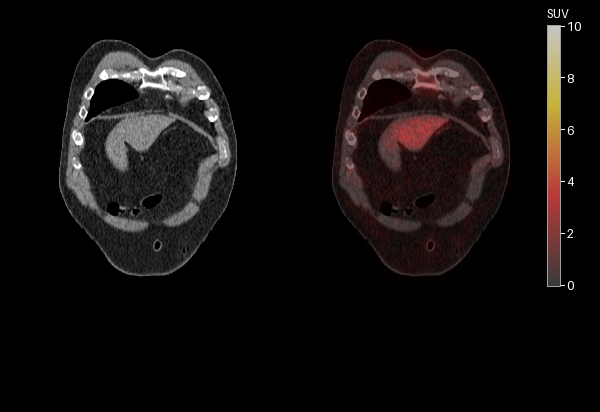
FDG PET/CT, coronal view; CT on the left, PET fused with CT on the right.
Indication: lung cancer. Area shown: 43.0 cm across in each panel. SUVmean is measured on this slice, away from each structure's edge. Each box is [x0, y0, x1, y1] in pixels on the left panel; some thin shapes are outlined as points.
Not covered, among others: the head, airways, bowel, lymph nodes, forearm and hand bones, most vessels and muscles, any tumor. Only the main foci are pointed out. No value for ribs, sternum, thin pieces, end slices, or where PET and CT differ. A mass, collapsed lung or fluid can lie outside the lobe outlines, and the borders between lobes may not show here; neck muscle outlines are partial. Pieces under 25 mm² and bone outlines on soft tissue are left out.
The plane lies in the front part of the trunk.
On this slice:
Liver: [105, 114, 173, 169]; mean SUV 2.2
Middle lobe of the right lung: [87, 81, 136, 119]; mean SUV 0.4
Sternum: [140, 67, 166, 89]
Right ribs: [100, 71, 106, 80] and [85, 88, 93, 98] and [80, 107, 86, 119] and [73, 131, 81, 143]
Left rib: [203, 96, 206, 98]